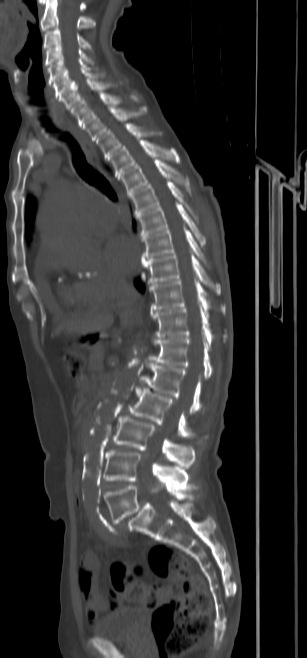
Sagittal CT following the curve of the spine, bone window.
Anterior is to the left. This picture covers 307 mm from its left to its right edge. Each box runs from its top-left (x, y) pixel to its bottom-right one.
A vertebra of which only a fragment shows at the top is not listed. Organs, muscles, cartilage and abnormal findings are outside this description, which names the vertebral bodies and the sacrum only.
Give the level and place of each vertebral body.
[{"structure": "C2", "location": "(40, 0) to (59, 30) (cut by the top edge)"}, {"structure": "C3", "location": "(44, 31) to (61, 47)"}, {"structure": "C4", "location": "(46, 48) to (62, 62)"}, {"structure": "C5", "location": "(49, 63) to (65, 78)"}, {"structure": "C6", "location": "(54, 76) to (70, 93)"}, {"structure": "C7", "location": "(62, 87) to (78, 105)"}, {"structure": "T1", "location": "(73, 103) to (90, 121)"}, {"structure": "T2", "location": "(85, 118) to (104, 136)"}, {"structure": "T3", "location": "(99, 134) to (117, 155)"}, {"structure": "T4", "location": "(110, 151) to (132, 172)"}, {"structure": "T5", "location": "(121, 168) to (145, 191)"}, {"structure": "T6", "location": "(132, 188) to (157, 210)"}, {"structure": "T7", "location": "(139, 210) to (166, 232)"}, {"structure": "T8", "location": "(145, 233) to (172, 255)"}, {"structure": "T9", "location": "(149, 256) to (178, 280)"}, {"structure": "T10", "location": "(153, 282) to (183, 308)"}, {"structure": "T11", "location": "(158, 310) to (187, 336)"}, {"structure": "T12", "location": "(158, 340) to (188, 365)"}, {"structure": "L1", "location": "(151, 366) to (184, 393)"}, {"structure": "L2", "location": "(134, 390) to (169, 421)"}, {"structure": "L3", "location": "(115, 416) to (152, 448)"}, {"structure": "L4", "location": "(104, 453) to (139, 480)"}, {"structure": "L5", "location": "(105, 486) to (138, 520)"}, {"structure": "sacrum and coccyx", "location": "(128, 501) to (237, 649)"}]